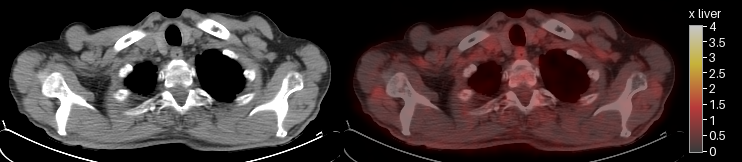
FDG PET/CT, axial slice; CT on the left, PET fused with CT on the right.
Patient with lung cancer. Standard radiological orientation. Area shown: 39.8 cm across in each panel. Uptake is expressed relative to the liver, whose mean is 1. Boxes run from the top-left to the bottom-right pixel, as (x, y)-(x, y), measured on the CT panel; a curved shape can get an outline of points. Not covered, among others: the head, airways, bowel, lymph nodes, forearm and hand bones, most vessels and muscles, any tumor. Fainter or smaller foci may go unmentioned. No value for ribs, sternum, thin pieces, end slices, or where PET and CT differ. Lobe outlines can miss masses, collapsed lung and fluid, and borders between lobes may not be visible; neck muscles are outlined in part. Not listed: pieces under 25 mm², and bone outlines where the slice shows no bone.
Level of the thoracic inlet.
Left upper lobe, (197, 50)-(243, 100), mean uptake 0.3 times the liver's. Right upper lobe: (126, 63)-(155, 94). Left thyroid lobe: (177, 23)-(190, 44). Right thyroid lobe at (154, 24)-(166, 53). The left deep back muscles are at (186, 107)-(209, 129), mean uptake 0.6 times the liver's. Right deep back muscles, (150, 107)-(176, 127), mean uptake 0.5 times the liver's. The left clavicle is at (200, 20)-(229, 39). Right clavicle at (115, 31)-(143, 51). Right humerus: (41, 73)-(60, 87). Left scapula outline (289, 72) (297, 72) (303, 85) (287, 97) (288, 108) (283, 121) (286, 132) (282, 136) (277, 134) (278, 119) (273, 110) (260, 109) (254, 112) (273, 98): mean uptake 0.4 times the liver's. Right scapula, outline (55, 75) (61, 76) (67, 86) (87, 104) (75, 103) (71, 106) (63, 134) (58, 132) (56, 122) (56, 113) (61, 102) (43, 92) (45, 84) (51, 82), mean uptake 0.3 times the liver's. The vertebrae (parts of three levels) are at (165, 60)-(187, 69) and (165, 68)-(191, 86) and (151, 90)-(209, 110), mean uptake 0.9 times the liver's. Right ribs at (120, 65)-(132, 76) and (116, 90)-(128, 99) and (131, 102)-(147, 113). Left ribs: (223, 48)-(236, 58) and (243, 71)-(253, 80) and (197, 88)-(211, 99) and (236, 95)-(252, 104).